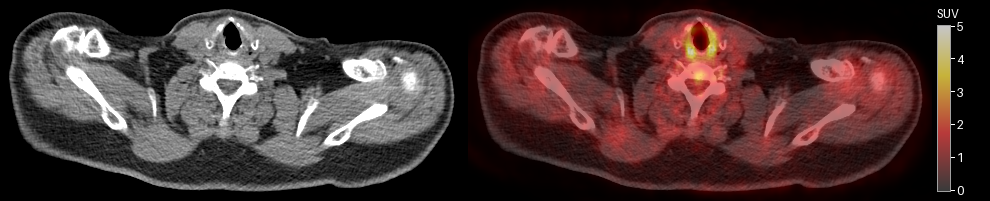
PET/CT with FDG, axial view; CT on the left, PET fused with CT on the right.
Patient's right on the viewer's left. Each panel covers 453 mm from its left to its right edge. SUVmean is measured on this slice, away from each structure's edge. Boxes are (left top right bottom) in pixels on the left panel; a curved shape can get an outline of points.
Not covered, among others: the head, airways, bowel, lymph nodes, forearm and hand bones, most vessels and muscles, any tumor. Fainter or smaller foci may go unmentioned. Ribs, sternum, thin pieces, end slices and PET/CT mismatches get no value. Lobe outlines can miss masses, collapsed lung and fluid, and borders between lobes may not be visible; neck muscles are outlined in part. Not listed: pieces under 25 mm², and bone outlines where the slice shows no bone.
Lower neck.
Structures:
- Left deep back muscles (part): (234 99 264 135); SUVmean 1.0
- Right deep back muscles (part): (185 96 215 128); SUVmean 1.0
- Left clavicle: (342 59 386 82); SUVmean 1.2
- Right clavicle: (83 29 110 56); SUVmean 1.1
- Left humerus: (396 63 420 97)
- Left scapula: outline 375,103 385,103 386,109 373,118 357,123 339,144 323,144 328,135 and (297 105 315 136) and (396 58 406 66); SUVmean 1.2
- Right scapula: outline 73,25 85,34 83,52 78,56 84,72 107,103 124,119 126,130 111,127 103,117 100,104 78,86 53,57 52,39 59,30; SUVmean 1.2
- Cervical vertebra: outline 207,61 216,66 235,64 244,69 258,66 253,71 247,69 244,72 250,84 254,82 251,76 261,78 255,83 256,91 239,95 223,123 221,101 212,89 201,85 204,77 201,70 207,70 210,75 216,71; SUVmean 2.2
There is a focus of increased uptake in the lower neck, near the midline, in front of the spine (peak SUV 4.7 in this picture), at (218 43 226 57). A focus of increased uptake lies in the lower neck, left of the midline, in front of the spine, at (240 35 247 55); peak SUV 4.5 in this picture.